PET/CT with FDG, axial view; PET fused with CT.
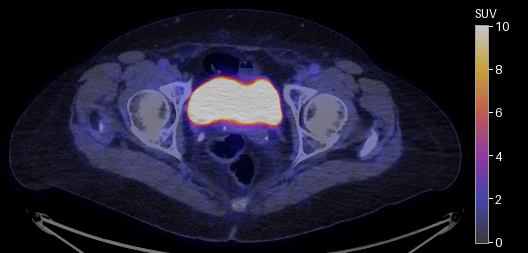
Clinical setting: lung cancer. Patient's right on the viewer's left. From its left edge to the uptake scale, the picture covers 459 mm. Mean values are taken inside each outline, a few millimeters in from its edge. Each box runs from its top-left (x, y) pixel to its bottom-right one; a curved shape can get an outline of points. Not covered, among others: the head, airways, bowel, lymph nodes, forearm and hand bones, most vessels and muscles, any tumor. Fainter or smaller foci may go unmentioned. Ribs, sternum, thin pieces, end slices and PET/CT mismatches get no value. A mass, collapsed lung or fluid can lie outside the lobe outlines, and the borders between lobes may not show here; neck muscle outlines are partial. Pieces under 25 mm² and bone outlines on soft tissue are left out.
Pelvic level.
Anatomy and uptake:
- Urinary bladder: (191, 77) to (280, 122); peak above SUV 10, the top of the scale
- Left external iliac or femoral artery: (309, 64) to (320, 74)
- Right external iliac or femoral artery: (158, 58) to (168, 67)
- Left external iliac or femoral vein: (296, 70) to (308, 81)
- Right external iliac or femoral vein: (169, 66) to (180, 77)
- Left gluteus maximus: outline (393, 145) (398, 148) (396, 159) (378, 174) (333, 184) (275, 211) (266, 211) (260, 206) (270, 193) (308, 169) (340, 161) (365, 160); SUVmean 0.8
- Right gluteus maximus: outline (82, 137) (147, 156) (170, 167) (211, 198) (216, 205) (215, 211) (201, 211) (148, 183) (92, 163) (79, 147); SUVmean 0.8
- Right gluteus medius: (73, 84) to (103, 137); SUVmean 0.9
- Right gluteus minimus: (99, 95) to (120, 131)
- Left iliopsoas: (309, 68) to (346, 90); SUVmean 1.0
- Right iliopsoas: (133, 60) to (169, 83); SUVmean 1.1
- Left hip bone around the acetabulum: outline (285, 85) (314, 90) (300, 115) (316, 132) (336, 136) (330, 147) (296, 164) (293, 162) (300, 141) (292, 108) (284, 98); SUVmean 1.0
- Right hip bone around the acetabulum: outline (189, 81) (190, 90) (181, 105) (175, 127) (177, 158) (145, 144) (135, 132) (156, 128) (166, 118) (167, 108) (159, 94) (160, 87); SUVmean 1.2
- Coccyx or lowest sacrum: (232, 199) to (245, 210)
- Left femur: (304, 93) to (348, 137) and (361, 132) to (376, 156); SUVmean 0.5
- Right femur: (127, 89) to (169, 133); SUVmean 0.5